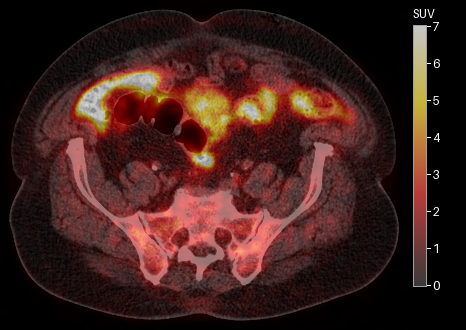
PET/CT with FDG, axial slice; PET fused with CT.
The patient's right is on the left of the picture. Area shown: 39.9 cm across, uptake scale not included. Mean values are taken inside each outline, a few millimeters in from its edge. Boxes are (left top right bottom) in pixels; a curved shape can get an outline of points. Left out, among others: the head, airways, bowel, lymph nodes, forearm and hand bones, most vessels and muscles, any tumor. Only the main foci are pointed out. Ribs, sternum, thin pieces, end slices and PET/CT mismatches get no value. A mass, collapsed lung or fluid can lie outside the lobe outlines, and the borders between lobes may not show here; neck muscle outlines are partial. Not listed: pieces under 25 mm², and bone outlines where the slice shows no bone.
Pelvis.
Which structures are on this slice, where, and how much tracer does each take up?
The urinary bladder is at (190 107 232 141), peak SUV 6.9 in this picture. Left iliac artery: (242 159 252 169). The right iliac artery is at (153 162 159 169). Left iliac vein at (220 179 238 193). Right iliac vein: (159 173 169 184). Left deep back muscles (205 265 232 290): SUVmean about 0.7. Right deep back muscles, (168 264 193 289), SUVmean about 0.8. Left gluteus maximus (263 258 312 281): SUVmean about 0.6. The right gluteus maximus is at (82 254 138 284), SUVmean about 0.6. Left gluteus medius, outline 336,167 344,168 353,184 346,230 333,240 313,244 287,257 268,257 271,245 280,234 312,216 327,201, SUVmean about 0.9. The right gluteus medius is at (50 176 135 258), SUVmean about 0.9. The left gluteus minimus is at outline 327,161 332,164 329,187 324,200 318,206 313,207 322,189. The right gluteus minimus is at (66 164 82 198). The left iliopsoas is at (245 150 315 213), SUVmean about 0.9. Right iliopsoas, (86 154 156 213), SUVmean about 0.9. Left ilium outline 316,142 332,147 332,153 324,157 318,196 273,237 253,278 240,283 233,273 234,258 253,240 265,211 279,219 304,200 316,169: SUVmean about 2.1. The right ilium is at outline 76,137 82,139 85,172 93,195 119,216 139,213 142,230 166,254 167,270 158,283 154,284 145,277 136,247 125,231 94,206 77,186 68,153 68,142, SUVmean about 2.1. Sacrum, (140 191 261 280), SUVmean about 2.1.
Increased uptake in or close to the urinary bladder lies at (186 93 233 141); peak over SUV 7, where the scale ends.
Further areas of uptake in the abdomen or pelvis: (76 71 159 130), (235 89 276 122), (292 91 318 115), (192 151 213 167) and (156 94 167 102); highest among them: peak over SUV 7, where the scale ends.